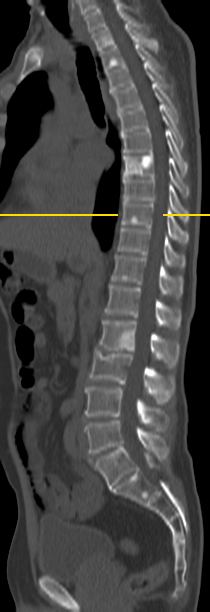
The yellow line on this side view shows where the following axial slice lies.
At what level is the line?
The line crosses the T10 vertebral body.
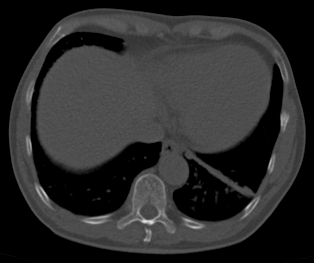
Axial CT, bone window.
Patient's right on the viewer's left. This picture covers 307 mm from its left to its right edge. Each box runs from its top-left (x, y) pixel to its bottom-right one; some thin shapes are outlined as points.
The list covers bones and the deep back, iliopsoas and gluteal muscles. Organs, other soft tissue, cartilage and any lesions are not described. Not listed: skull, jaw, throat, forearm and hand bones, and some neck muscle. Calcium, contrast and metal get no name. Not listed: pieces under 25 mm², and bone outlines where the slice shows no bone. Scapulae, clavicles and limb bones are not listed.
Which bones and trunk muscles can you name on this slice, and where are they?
Structures:
Part of T9: (143, 228) to (150, 240)
T10 vertebra: (117, 174) to (175, 233)
Left 6th rib: (278, 58) to (287, 82)
Left 7th rib: (281, 113) to (287, 132)
Left 8th rib: (267, 155) to (274, 172)
Left 9th rib: (239, 197) to (258, 220)
Left 10th rib: (182, 218) to (203, 228)
Right 6th rib: (47, 27) to (64, 46)
Right 7th rib: (27, 83) to (33, 108)
Right 8th rib: (27, 137) to (32, 156)
Right 9th rib: (36, 184) to (53, 209)
Right 10th rib: (84, 214) to (112, 223)
Left deep back muscles: (153, 226) to (206, 243)
Right deep back muscles: (102, 224) to (143, 240)